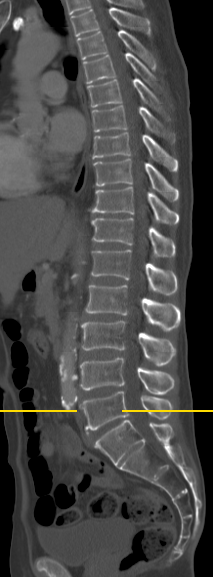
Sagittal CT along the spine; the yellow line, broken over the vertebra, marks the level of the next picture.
The line runs through the body of L5.
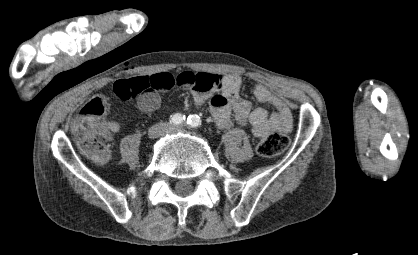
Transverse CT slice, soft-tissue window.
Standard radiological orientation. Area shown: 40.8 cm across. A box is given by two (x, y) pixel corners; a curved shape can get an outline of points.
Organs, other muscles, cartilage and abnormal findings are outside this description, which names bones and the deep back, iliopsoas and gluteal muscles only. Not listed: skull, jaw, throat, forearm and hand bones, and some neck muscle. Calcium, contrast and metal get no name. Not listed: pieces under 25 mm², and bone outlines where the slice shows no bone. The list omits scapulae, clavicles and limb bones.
The L5 vertebra is at (138, 133)-(230, 178) and outline (163, 185) (180, 197) (191, 196) (200, 185) (211, 205) (202, 202) (189, 205) (184, 222) (180, 224) (178, 208) (173, 202) (152, 202). Left pelvic bone at outline (303, 103) (313, 106) (319, 116) (316, 132) (296, 158) (268, 183) (248, 221) (237, 226) (231, 211) (240, 202) (246, 183) (288, 155) (297, 138). The right pelvic bone is at outline (57, 131) (65, 134) (77, 158) (91, 173) (124, 196) (130, 211) (127, 221) (117, 221) (91, 186) (54, 155) (52, 140). Sacrum: (225, 179)-(245, 195) and (128, 186)-(134, 193). Left paraspinal muscles at (191, 208)-(231, 236). The right paraspinal muscles are at (132, 197)-(176, 238). Left gluteus medius at outline (315, 139) (316, 152) (301, 181) (282, 198) (258, 210) (258, 202) (269, 186). Right gluteus medius at outline (66, 174) (71, 174) (85, 183) (104, 203) (104, 207) (95, 207) (78, 195) (69, 184). Left psoas muscle: (221, 130)-(250, 162). Left iliacus muscle at (252, 168)-(265, 173). The right psoas muscle is at (120, 134)-(140, 165).